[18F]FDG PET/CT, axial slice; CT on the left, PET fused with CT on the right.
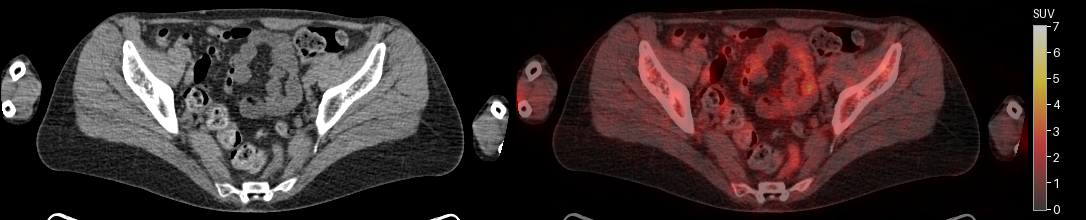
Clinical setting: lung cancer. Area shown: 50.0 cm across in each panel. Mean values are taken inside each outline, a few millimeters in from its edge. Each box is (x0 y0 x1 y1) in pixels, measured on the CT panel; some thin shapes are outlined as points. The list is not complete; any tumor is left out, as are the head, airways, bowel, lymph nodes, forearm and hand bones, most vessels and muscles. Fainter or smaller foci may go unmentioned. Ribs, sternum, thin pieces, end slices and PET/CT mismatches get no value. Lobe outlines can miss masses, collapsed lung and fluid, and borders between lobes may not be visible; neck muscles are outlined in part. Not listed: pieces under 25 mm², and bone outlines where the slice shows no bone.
The slice passes through the pelvis.
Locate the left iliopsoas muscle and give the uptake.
At (312 29 380 86); mean SUV 1.1.
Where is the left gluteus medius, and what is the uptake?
Outline 406,38 416,46 422,63 425,91 420,105 397,116 341,126 361,106 397,85 403,68 401,41; mean SUV 0.7.
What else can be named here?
Right iliac bone: (123 41 177 133); mean SUV 1.9
Right gluteus medius: outline 94,37 102,40 100,68 103,82 120,100 156,124 159,131 81,105 77,97 78,69 84,47; mean SUV 0.8
Right external iliac vein: (183 49 190 60)
Right gluteus minimus: outline 111,34 116,35 119,43 120,73 140,98 145,110 124,99 107,79 104,51; mean SUV 0.9
Left gluteus maximus: outline 403,117 414,118 414,128 410,133 348,151 310,179 304,174 312,158 340,135 374,121; mean SUV 0.6
Left external iliac vein: (303 67 316 85)
Right iliopsoas muscle: outline 129,21 136,24 140,37 155,51 166,52 176,46 185,52 185,65 174,82 164,82 143,62 124,28; mean SUV 1.2
Left iliac bone: outline 380,43 384,43 385,50 379,79 358,96 330,128 320,133 317,117 324,92 353,77; mean SUV 1.9
Sacrum: outline 292,178 295,180 288,190 275,190 268,200 259,192 250,192 245,204 237,192 224,196 217,187 218,183 230,184 240,190 244,183 266,182 273,189; mean SUV 1.1
Right gluteus maximus: outline 81,107 173,144 199,164 214,184 216,193 204,190 176,165 142,146 87,133 78,120; mean SUV 0.7
Left gluteus minimus: outline 395,41 400,41 402,46 396,79 373,99 351,106 383,76 389,46; mean SUV 1.0